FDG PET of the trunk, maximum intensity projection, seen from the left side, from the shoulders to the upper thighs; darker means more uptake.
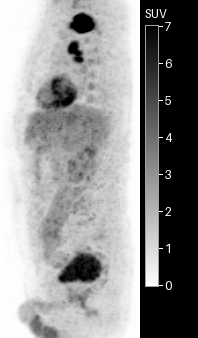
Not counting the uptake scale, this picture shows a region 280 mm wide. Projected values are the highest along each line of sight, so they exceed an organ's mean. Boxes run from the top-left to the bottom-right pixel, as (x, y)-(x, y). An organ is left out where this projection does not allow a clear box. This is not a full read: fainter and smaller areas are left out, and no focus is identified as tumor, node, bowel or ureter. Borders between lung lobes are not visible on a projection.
The heart is at (33, 70)-(83, 116), peak above the display maximum of SUV 7. Liver (22, 99)-(111, 165): around SUV 3.2 as projected. Bladder (55, 251)-(104, 284): peak above the display maximum of SUV 7. Kidney region, (58, 134)-(102, 198), SUV up to 5.0 here.
An area of increased uptake lies at the level of the chest, covering (67, 11)-(96, 34); peak above the display maximum of SUV 7. Focal uptake at the level of the chest, at (66, 40)-(84, 63): peak above the display maximum of SUV 7. Focal uptake at the level of the region below the hip bones, at (44, 328)-(57, 337): SUV up to 4.5 here.
Further areas of uptake project over the abdomen or pelvis at (32, 314)-(41, 329); SUV up to 4.5 here.